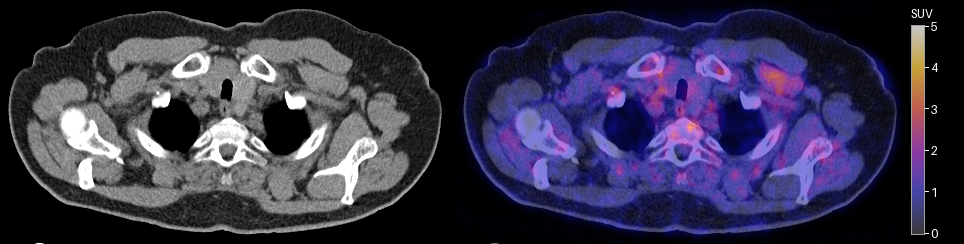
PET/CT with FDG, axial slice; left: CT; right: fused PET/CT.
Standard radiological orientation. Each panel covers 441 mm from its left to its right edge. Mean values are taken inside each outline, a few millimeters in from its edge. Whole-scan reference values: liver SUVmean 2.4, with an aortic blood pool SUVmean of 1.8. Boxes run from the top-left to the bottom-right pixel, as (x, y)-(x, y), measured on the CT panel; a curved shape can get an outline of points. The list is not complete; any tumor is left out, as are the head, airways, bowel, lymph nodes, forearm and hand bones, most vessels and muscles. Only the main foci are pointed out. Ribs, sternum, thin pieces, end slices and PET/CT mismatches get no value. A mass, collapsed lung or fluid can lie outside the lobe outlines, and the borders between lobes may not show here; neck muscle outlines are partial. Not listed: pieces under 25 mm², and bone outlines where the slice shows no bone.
Lower neck and top of the chest.
[{"structure": "upper lobe of the left lung", "location": "(266, 105)-(305, 152)", "uptake": "mean SUV 0.6, well below the liver"}, {"structure": "upper lobe of the right lung", "location": "(152, 102)-(196, 150)", "uptake": "mean SUV 0.6, well below the liver"}, {"structure": "left lobe of the thyroid", "location": "(231, 70)-(254, 100)", "uptake": "mean SUV 1.5, below the liver"}, {"structure": "right lobe of the thyroid", "location": "(206, 70)-(230, 97)", "uptake": "mean SUV 1.4, below the liver"}, {"structure": "left paraspinal muscles", "location": "(234, 163)-(263, 190)", "uptake": "mean SUV 1.2"}, {"structure": "right paraspinal muscles", "location": "(186, 162)-(220, 186)", "uptake": "mean SUV 1.1"}, {"structure": "left clavicle", "location": "(242, 55)-(277, 81)", "uptake": "mean SUV 1.6"}, {"structure": "right clavicle", "location": "(171, 54)-(208, 77)", "uptake": "mean SUV 1.7"}, {"structure": "right humerus", "location": "(59, 107)-(90, 141)"}, {"structure": "left scapula", "location": "outline (362, 136) (371, 138) (377, 150) (358, 164) (353, 200) (346, 203) (342, 201) (346, 189) (344, 176) (338, 173) (317, 175) (317, 172) (335, 165)", "uptake": "mean SUV 1.4"}, {"structure": "right scapula", "location": "outline (91, 120) (98, 134) (120, 149) (120, 161) (106, 155) (95, 156) (91, 162) (93, 184) (85, 188) (77, 181) (77, 169) (87, 154) (68, 142) (80, 137)", "uptake": "mean SUV 1.1"}, {"structure": "vertebrae (parts of two levels)", "location": "(211, 119)-(246, 139) and (192, 139)-(231, 164) and (232, 140)-(265, 165) and (221, 173)-(231, 182)", "uptake": "mean SUV 1.5"}, {"structure": "right ribs", "location": "(152, 94)-(168, 107) and (138, 131)-(166, 156) and (193, 132)-(209, 146)"}, {"structure": "left ribs", "location": "(286, 93)-(305, 109) and outline (323, 126) (325, 129) (316, 147) (305, 156) (295, 158) (293, 154) (311, 138) (315, 131) (320, 130) and (251, 138)-(268, 151)"}]